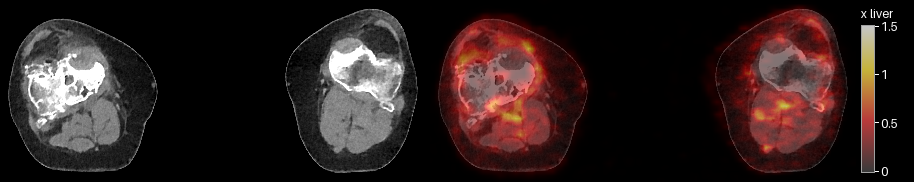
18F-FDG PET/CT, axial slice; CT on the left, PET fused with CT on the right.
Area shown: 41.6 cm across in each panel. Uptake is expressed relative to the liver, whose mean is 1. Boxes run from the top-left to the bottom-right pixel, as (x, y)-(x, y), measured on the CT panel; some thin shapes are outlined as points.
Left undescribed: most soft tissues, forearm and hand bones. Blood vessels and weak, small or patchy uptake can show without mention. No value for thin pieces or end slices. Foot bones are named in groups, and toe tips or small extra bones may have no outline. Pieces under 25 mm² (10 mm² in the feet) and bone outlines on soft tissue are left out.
Knee region.
Outlined structures:
Left fibula: (380, 99)-(395, 111)
Right fibula: (36, 118)-(47, 126)
Left tibia: (330, 39)-(402, 100); mean uptake 0.1 times the liver's
Right tibia: (25, 50)-(104, 118); mean uptake 0.2 times the liver's
There is a focus of increased uptake in the right knee region, next to the right tibia (peak uptake 0.9 times the liver's mean), at (31, 56)-(35, 62). Blood vessels and other physiologic uptake can look like this, as can disease.